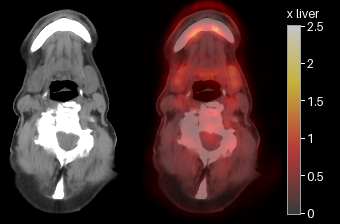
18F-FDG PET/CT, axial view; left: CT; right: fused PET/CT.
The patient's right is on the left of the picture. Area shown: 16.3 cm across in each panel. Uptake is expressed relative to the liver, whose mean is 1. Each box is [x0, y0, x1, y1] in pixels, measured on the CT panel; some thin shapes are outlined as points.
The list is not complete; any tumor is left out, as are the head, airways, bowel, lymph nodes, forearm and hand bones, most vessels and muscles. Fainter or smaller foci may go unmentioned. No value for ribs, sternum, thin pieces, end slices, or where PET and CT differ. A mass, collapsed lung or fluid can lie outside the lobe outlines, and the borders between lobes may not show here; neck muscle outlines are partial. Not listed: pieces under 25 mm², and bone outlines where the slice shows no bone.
Level of the middle cervical spine.
Left deep back muscles (part), [69, 159, 86, 183], mean uptake 0.5 times the liver's. The right deep back muscles (part) are at [34, 152, 53, 177], mean uptake 0.5 times the liver's. Cervical vertebrae (parts of four levels), [44, 102, 79, 126] and [37, 119, 91, 141] and [35, 139, 91, 165] and [53, 180, 62, 198], mean uptake 0.6 times the liver's.